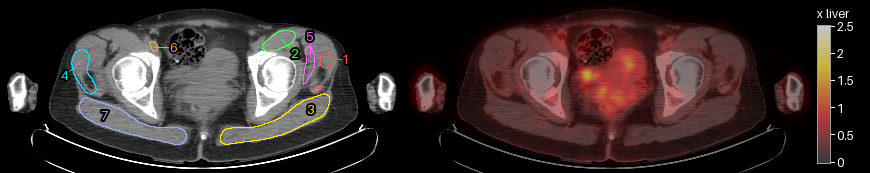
18F-FDG PET/CT, transverse slice; left: CT; right: fused PET/CT.
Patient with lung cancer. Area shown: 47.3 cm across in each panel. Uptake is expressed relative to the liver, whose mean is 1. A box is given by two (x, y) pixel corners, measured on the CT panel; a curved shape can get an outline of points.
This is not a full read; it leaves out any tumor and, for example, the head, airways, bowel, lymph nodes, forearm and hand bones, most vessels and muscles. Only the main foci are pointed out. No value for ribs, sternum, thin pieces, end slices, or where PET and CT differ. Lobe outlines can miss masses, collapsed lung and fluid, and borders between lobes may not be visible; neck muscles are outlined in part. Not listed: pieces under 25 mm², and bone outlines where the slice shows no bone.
Pelvic level.
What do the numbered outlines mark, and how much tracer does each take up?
1: left gluteus medius
2: left iliopsoas, mean uptake 0.3 times the liver's
3: left gluteus maximus, mean uptake 0.2 times the liver's
4: right gluteus medius, mean uptake 0.3 times the liver's
5: left gluteus minimus
6: right external iliac or femoral vein
7: right gluteus maximus, mean uptake 0.2 times the liver's
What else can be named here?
Urinary bladder: (201, 61)-(209, 69)
Left external iliac or femoral artery: (258, 37)-(265, 43)
Right external iliac or femoral artery: (144, 36)-(150, 42)
Left external iliac or femoral vein: (251, 41)-(260, 52)
Right gluteus minimus: (93, 55)-(111, 91)
Right iliopsoas: (112, 30)-(147, 51); mean uptake 0.4 times the liver's
Left hip bone around the acetabulum: (248, 51)-(286, 116); mean uptake 0.4 times the liver's
Right hip bone around the acetabulum: (123, 52)-(158, 117); mean uptake 0.5 times the liver's
Left femur: (262, 55)-(296, 91); mean uptake 0.1 times the liver's
Right femur: (112, 56)-(146, 91); mean uptake 0.2 times the liver's